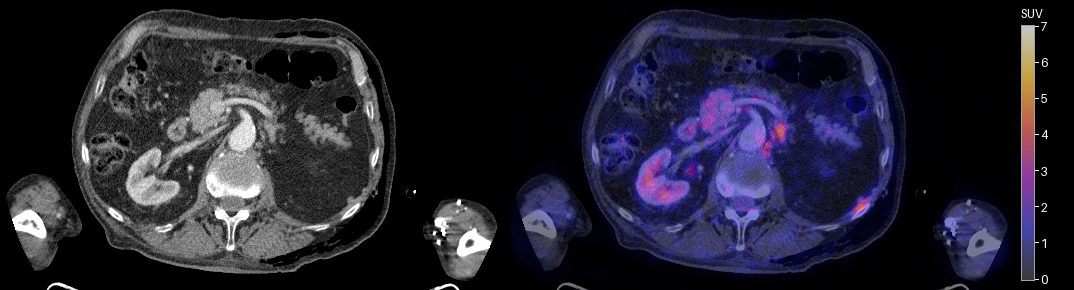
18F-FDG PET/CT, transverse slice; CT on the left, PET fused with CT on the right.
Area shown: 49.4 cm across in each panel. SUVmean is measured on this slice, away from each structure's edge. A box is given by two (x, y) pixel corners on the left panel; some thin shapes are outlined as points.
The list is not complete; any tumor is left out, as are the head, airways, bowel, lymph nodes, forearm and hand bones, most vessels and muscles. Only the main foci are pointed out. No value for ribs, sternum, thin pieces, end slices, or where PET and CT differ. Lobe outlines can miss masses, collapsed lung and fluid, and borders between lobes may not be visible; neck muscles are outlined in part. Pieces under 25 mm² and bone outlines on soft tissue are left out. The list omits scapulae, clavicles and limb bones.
The slice passes through the abdomen.
The left adrenal gland is at (264, 120)-(283, 144). The right kidney is at (126, 148)-(179, 204), SUVmean 2.6. The pancreas is at outline (240, 82) (258, 92) (267, 91) (276, 110) (270, 102) (263, 104) (253, 96) (231, 95) (224, 91) (222, 99) (211, 105) (219, 119) (216, 125) (202, 131) (194, 130) (189, 109) (200, 92) and (295, 112)-(350, 148), SUVmean 1.9. Aorta (228, 125)-(254, 151): SUVmean 1.6. Inferior vena cava: (201, 132)-(213, 141). The portal and splenic vein is at outline (235, 97) (262, 103) (270, 109) (270, 118) (250, 104) (224, 105) (222, 111) (215, 111) (212, 108) (215, 102). Left deep back muscles (238, 222)-(305, 256): SUVmean 0.8. The right deep back muscles are at (149, 222)-(223, 253), SUVmean 0.6. Left psoas: (264, 186)-(270, 201). The right psoas is at (198, 185)-(205, 202). The vertebra is at (206, 171)-(259, 198) and outline (217, 208) (222, 209) (229, 217) (233, 217) (238, 211) (247, 211) (247, 218) (240, 219) (234, 226) (231, 250) (226, 248) (228, 223) (225, 219) (217, 218) (215, 215), SUVmean 1.6. The right ribs are at (95, 80)-(103, 98) and (83, 145)-(88, 162) and (109, 208)-(122, 221) and (156, 225)-(171, 232). Left ribs at (366, 105)-(373, 118) and (371, 149)-(377, 167) and (341, 205)-(357, 219) and (303, 225)-(327, 230).